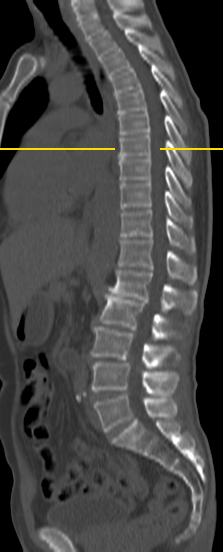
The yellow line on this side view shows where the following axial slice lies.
The line crosses the T8 vertebral body.
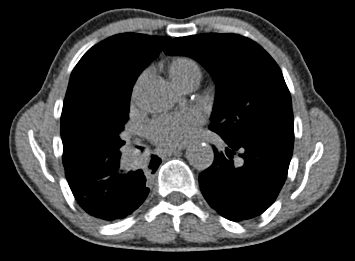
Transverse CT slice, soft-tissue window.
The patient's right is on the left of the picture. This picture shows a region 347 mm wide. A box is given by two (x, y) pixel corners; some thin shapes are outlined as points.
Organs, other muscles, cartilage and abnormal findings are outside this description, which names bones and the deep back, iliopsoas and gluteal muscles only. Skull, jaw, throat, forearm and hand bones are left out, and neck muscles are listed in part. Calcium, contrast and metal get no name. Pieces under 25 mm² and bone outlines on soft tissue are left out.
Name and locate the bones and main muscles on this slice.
The part of T7 is at (172, 217)-(179, 230). T8 vertebra at (158, 160)-(194, 196) and (144, 201)-(206, 220). Left 4th rib: (283, 69)-(293, 93). The left 5th rib is at (294, 118)-(300, 137). The left 6th rib is at (288, 158)-(296, 179). Left 7th rib at (260, 203)-(279, 226). Left 8th rib at (219, 217)-(242, 231). The right 4th rib is at (67, 44)-(89, 71). The right 5th rib is at (54, 101)-(62, 117). The right 6th rib is at (54, 138)-(62, 157). The right 7th rib is at (61, 180)-(74, 210). Right 8th rib: (103, 217)-(136, 233). The sternum is at (167, 23)-(196, 36). Left scapula at outline (317, 143) (322, 145) (322, 153) (310, 166) (303, 188) (294, 197) (291, 197) (303, 181) (306, 163) (312, 156). Right scapula at outline (30, 131) (36, 144) (44, 154) (46, 168) (53, 180) (45, 175) (31, 147) (29, 141). The left deep back muscles are at (181, 215)-(219, 237). The right deep back muscles are at (135, 215)-(171, 237).